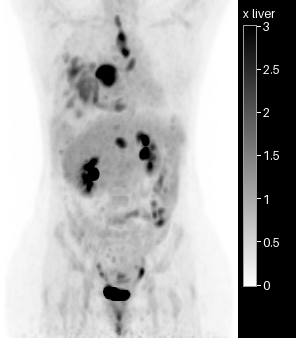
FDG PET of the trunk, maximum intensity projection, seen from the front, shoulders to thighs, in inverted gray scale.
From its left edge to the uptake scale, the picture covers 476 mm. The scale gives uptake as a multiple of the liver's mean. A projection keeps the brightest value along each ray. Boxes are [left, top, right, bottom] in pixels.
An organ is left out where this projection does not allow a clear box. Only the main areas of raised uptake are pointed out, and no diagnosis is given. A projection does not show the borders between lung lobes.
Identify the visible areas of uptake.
| Structure | Location | Uptake |
|---|---|---|
| heart | [112, 67, 167, 120] | peak uptake 1.6 times the liver's mean |
| liver | [60, 117, 169, 198] | projected value about 1.1 x the liver's mean |
| left kidney | [132, 129, 165, 188] | peak above 3 times the liver's mean, the top of the scale |
| right kidney | [68, 152, 103, 200] | peak above 3 times the liver's mean, the top of the scale |
| urinary bladder | [101, 282, 133, 300] | peak above 3 times the liver's mean, the top of the scale |
Focal uptake in the chest, right of the midline, at [94, 62, 118, 88]: peak above 3 times the liver's mean, the top of the scale. An area of increased uptake lies in the chest, near the midline, covering [113, 14, 129, 58]; peak above 3 times the liver's mean, the top of the scale. Increased uptake in the chest, right of the midline covers [66, 57, 99, 105] (peak uptake 2.5 times the liver's mean). Focal uptake in the region below the hip bones, near the midline, at [116, 312, 120, 320]: peak uptake 2.3 times the liver's mean. There is a focus of increased uptake in the chest, left of the midline (peak uptake 2.2 times the liver's mean), at [124, 57, 135, 73]. A focus of increased uptake lies in the chest, near the midline, at [113, 102, 125, 113]; peak uptake 2.0 times the liver's mean.
Further areas of uptake project over the abdomen or pelvis at [114, 137, 125, 148], [137, 267, 144, 278] and [156, 219, 163, 225]; brightest of these: peak above 3 times the liver's mean, the top of the scale.